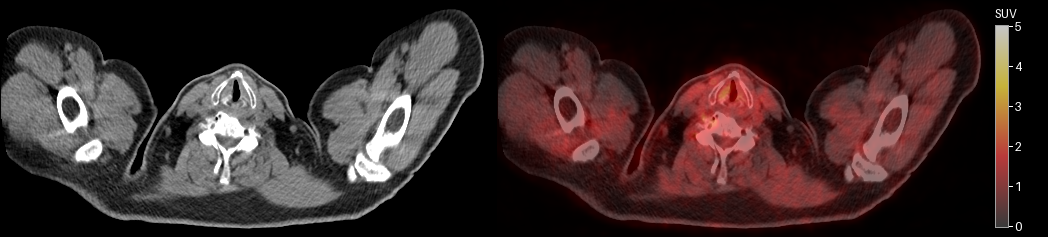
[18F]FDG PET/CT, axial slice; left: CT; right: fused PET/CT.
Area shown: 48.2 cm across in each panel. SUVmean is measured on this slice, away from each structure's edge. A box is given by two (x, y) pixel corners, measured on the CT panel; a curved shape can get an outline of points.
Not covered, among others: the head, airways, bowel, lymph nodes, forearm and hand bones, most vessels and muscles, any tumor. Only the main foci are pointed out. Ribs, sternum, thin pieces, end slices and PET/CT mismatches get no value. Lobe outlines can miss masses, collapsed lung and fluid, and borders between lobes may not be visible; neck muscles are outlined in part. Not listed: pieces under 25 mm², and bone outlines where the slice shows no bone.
The slice passes through the middle of the neck.
| Structure | Location | Uptake |
|---|---|---|
| left deep back muscles (part) | (235, 162)-(254, 181) | - |
| left clavicle | (348, 166)-(355, 180) | - |
| left humerus | (365, 94)-(410, 161) | SUVmean 0.8 |
| right humerus | (57, 86)-(87, 134) | SUVmean 0.7 |
| left scapula | (355, 153)-(389, 181) | SUVmean 0.6 |
| right scapula | (75, 139)-(101, 161) | SUVmean 0.7 |
| cervical vertebrae (parts of two levels) | (200, 112)-(243, 148) and (249, 127)-(259, 137) and (241, 136)-(256, 143) and (238, 142)-(256, 149) and (220, 145)-(234, 160) and (215, 159)-(220, 171) | SUVmean 1.3 |